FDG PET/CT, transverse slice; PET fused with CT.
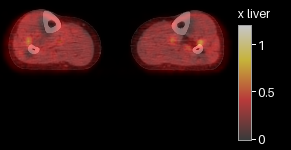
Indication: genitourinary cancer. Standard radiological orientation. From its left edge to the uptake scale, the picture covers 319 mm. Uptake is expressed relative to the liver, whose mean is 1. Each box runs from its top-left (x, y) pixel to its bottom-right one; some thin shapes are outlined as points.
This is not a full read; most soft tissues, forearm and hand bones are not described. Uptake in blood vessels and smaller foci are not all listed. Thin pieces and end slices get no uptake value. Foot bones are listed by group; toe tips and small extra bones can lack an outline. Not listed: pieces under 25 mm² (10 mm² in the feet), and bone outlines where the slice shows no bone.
Lower legs.
Structures:
- Left fibula: (193, 44) to (202, 53)
- Right fibula: (28, 45) to (38, 53)
- Left tibia: (172, 12) to (190, 34); about 0.2 x liver
- Right tibia: (43, 11) to (60, 33); about 0.2 x liver